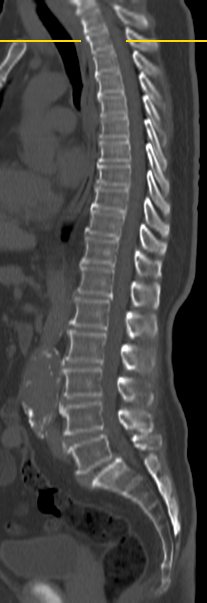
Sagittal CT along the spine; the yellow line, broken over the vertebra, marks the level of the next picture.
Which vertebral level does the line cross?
The line runs through the body of T2.
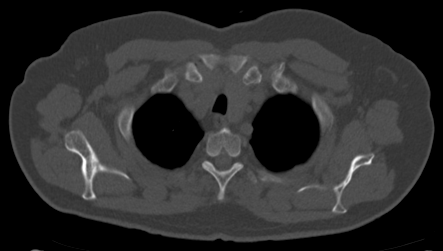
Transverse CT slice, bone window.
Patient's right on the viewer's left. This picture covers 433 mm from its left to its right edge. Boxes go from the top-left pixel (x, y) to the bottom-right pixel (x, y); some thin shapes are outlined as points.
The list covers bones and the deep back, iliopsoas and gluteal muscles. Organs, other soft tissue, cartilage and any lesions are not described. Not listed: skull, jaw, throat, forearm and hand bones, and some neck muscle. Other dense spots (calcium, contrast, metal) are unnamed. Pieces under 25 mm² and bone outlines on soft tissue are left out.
[{"structure": "T2 vertebra", "location": "(207, 129) to (239, 157) and outline (202, 163) (212, 164) (217, 170) (230, 169) (234, 163) (242, 164) (227, 181) (221, 199) (219, 199) (219, 183) (207, 169) (203, 168)"}, {"structure": "part of T3", "location": "(248, 172) to (255, 180)"}, {"structure": "left 1st rib", "location": "(273, 70) to (296, 92)"}, {"structure": "left 2nd rib", "location": "(313, 97) to (332, 129)"}, {"structure": "left 3rd rib", "location": "(261, 174) to (281, 181)"}, {"structure": "right 1st rib", "location": "(151, 77) to (173, 92)"}, {"structure": "right 2nd rib", "location": "(119, 109) to (133, 139)"}, {"structure": "sternum", "location": "(197, 54) to (251, 72)"}, {"structure": "left clavicle", "location": "(243, 65) to (262, 84)"}, {"structure": "right clavicle", "location": "(184, 62) to (201, 81)"}, {"structure": "left scapula", "location": "outline (359, 154) (372, 154) (371, 163) (354, 171) (340, 196) (340, 203) (345, 210) (333, 212) (333, 185) (344, 179) (351, 161) and (300, 184) to (327, 190)"}, {"structure": "right scapula", "location": "outline (75, 130) (82, 132) (103, 165) (125, 175) (98, 174) (92, 184) (95, 199) (83, 197) (82, 160) (65, 146) (66, 135)"}, {"structure": "left deep back muscles", "location": "(228, 177) to (259, 200)"}, {"structure": "right deep back muscles", "location": "(182, 173) to (216, 197)"}]